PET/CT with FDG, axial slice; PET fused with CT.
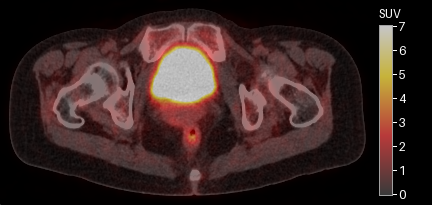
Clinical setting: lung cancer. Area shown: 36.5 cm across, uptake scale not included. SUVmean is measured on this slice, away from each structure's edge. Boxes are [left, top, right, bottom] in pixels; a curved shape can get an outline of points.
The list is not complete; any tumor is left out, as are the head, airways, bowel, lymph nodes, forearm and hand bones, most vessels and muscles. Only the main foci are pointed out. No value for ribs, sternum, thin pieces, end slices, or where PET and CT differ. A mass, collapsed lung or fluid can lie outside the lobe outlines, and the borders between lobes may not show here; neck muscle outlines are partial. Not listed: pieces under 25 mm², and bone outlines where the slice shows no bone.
Pelvis.
[{"structure": "bladder", "location": "[153, 44, 215, 98]", "uptake": "peak above the display maximum of SUV 7"}, {"structure": "left femoral artery", "location": "[260, 47, 267, 52]"}, {"structure": "right femoral artery", "location": "[101, 43, 108, 51]"}, {"structure": "left gluteus maximus", "location": "[212, 124, 328, 176]", "uptake": "mean SUV 0.6"}, {"structure": "right gluteus maximus", "location": "outline 51,126 153,153 167,161 170,174 157,176 138,171 61,145 49,134", "uptake": "mean SUV 0.5"}, {"structure": "left iliopsoas muscle", "location": "[269, 52, 294, 75]", "uptake": "mean SUV 0.7"}, {"structure": "right iliopsoas muscle", "location": "[78, 49, 102, 65]"}, {"structure": "left pubis", "location": "[187, 23, 225, 61]", "uptake": "mean SUV 1.5"}, {"structure": "left acetabulum and ischium", "location": "[239, 83, 266, 130]", "uptake": "mean SUV 1.0"}, {"structure": "right pubis", "location": "[140, 23, 183, 61]", "uptake": "mean SUV 1.4"}, {"structure": "right pelvic bone around the acetabulum", "location": "[104, 63, 134, 130]", "uptake": "mean SUV 0.9"}, {"structure": "coccyx or lowest sacrum", "location": "[190, 169, 200, 179]"}, {"structure": "left femur", "location": "[263, 72, 323, 127]", "uptake": "mean SUV 0.5"}, {"structure": "right femur", "location": "[52, 62, 118, 127]", "uptake": "mean SUV 0.5"}]